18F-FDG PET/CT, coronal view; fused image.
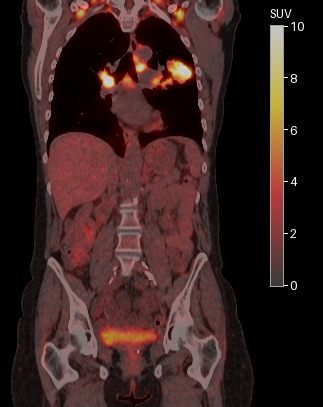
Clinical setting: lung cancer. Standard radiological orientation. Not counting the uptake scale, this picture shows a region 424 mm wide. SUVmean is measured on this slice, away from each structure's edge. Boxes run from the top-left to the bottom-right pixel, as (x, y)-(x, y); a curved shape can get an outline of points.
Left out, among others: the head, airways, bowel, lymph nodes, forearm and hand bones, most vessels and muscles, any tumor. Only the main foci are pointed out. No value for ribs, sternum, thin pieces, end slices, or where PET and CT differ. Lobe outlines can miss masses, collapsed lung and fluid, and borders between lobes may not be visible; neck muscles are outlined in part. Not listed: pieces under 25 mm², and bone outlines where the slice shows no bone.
The plane lies in the middle of the trunk.
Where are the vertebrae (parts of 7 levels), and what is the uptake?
At (116, 0)-(124, 1) and (134, 0)-(142, 1) and (107, 0)-(149, 18) and (121, 19)-(134, 31) and (122, 203)-(132, 205) and (119, 210)-(139, 228) and (116, 233)-(139, 250) and (118, 255)-(136, 273); SUVmean about 1.3.
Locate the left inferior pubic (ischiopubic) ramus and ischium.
At (154, 364)-(160, 376).
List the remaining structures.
Inferior vena cava: (107, 159)-(118, 200); SUVmean about 1.6, below the liver
Left ribs: outline (151, 4) (156, 6) (167, 17) (169, 23) (163, 20) (158, 14) (151, 10) (149, 7) and (181, 38)-(188, 46) and (192, 54)-(196, 63) and (196, 68)-(200, 76) and (197, 81)-(200, 89) and (198, 99)-(202, 110) and (201, 120)-(205, 130) and (201, 141)-(205, 151) and (203, 163)-(205, 172) and (195, 193)-(197, 202)
Left gluteus medius: (200, 263)-(220, 331); SUVmean about 0.9
Right ilium and acetabulum: outline (49, 257) (56, 261) (69, 288) (85, 306) (89, 325) (92, 328) (92, 335) (96, 343) (95, 355) (81, 352) (85, 339) (79, 333) (70, 333) (68, 329) (70, 318) (68, 294) (62, 281) (49, 265); SUVmean about 0.8
Right humerus: (35, 0)-(60, 12); SUVmean about 0.5
Pulmonary artery: (139, 69)-(153, 82) and (104, 83)-(124, 93); SUVmean about 0.9, below the liver
Right scapula: outline (60, 8) (59, 18) (46, 41) (40, 73) (41, 91) (40, 97) (37, 98) (34, 69) (42, 44) (44, 15) (45, 13) (56, 13) and (70, 2)-(77, 10); SUVmean about 0.8
Left clavicle: (168, 6)-(175, 12)
Left iliac artery: (142, 261)-(155, 286)
Left atrium: (114, 94)-(148, 123); SUVmean about 1.0, below the liver
Right inferior pubic (ischiopubic) ramus and ischium: (100, 366)-(106, 378)
Left humerus: (195, 0)-(222, 20); SUVmean about 0.3
Left ilium and acetabulum: outline (201, 251) (204, 253) (206, 260) (200, 266) (188, 296) (188, 312) (192, 323) (190, 325) (181, 325) (171, 334) (169, 338) (176, 343) (177, 348) (174, 350) (170, 348) (165, 352) (163, 338) (170, 316) (170, 309) (175, 298) (191, 277) (196, 257); SUVmean about 0.9
Stomach: (144, 139)-(176, 173); SUVmean about 1.6, below the liver
Spleen: (173, 137)-(200, 175); SUVmean about 1.5, below the liver
Left adrenal gland: (143, 165)-(149, 183)
Urinary bladder: (97, 324)-(154, 344); peak SUV 6.2 in this picture
Left lower lobe: (139, 101)-(202, 145); SUVmean about 0.4, well below the liver
Right clavicle: (76, 0)-(86, 8)
Myocardium: (145, 114)-(160, 130)
Left scapula: (183, 2)-(187, 7)
Right lower lobe: (48, 99)-(124, 155); SUVmean about 0.3, well below the liver
Right upper lobe: (53, 13)-(128, 93); SUVmean about 0.3, well below the liver
Liver: (48, 133)-(116, 218); SUVmean about 1.9
Aorta: (125, 137)-(139, 198) and (135, 47)-(152, 61); SUVmean about 1.1, below the liver
Left upper lobe: (136, 17)-(197, 108); SUVmean about 0.4, well below the liver
Right ribs: (93, 6)-(102, 10) and (114, 15)-(119, 20) and (66, 28)-(75, 40) and (56, 49)-(61, 57) and (51, 60)-(55, 70) and (48, 75)-(53, 83) and (48, 92)-(52, 100) and (46, 111)-(50, 121) and (45, 131)-(47, 142) and (43, 154)-(45, 162) and (48, 184)-(49, 194)
Left femur: (171, 323)-(219, 387); SUVmean about 0.6
Right femur: (41, 330)-(86, 387); SUVmean about 0.5
Right middle lobe: (53, 90)-(104, 104)
Right kidney: (74, 203)-(95, 247); SUVmean about 1.9, similar to the liver
Pancreas: (151, 169)-(179, 190); SUVmean about 1.4, below the liver
Right gluteus medius: (37, 266)-(58, 344); SUVmean about 0.8
Right gluteus minimus: (50, 289)-(69, 342); SUVmean about 0.9
Right iliac vein: outline (114, 257) (117, 259) (117, 262) (113, 266) (110, 275) (106, 278) (106, 282) (103, 288) (99, 292) (99, 289) (101, 289) (105, 284) (107, 270) (109, 269) (109, 263)
Left iliac vein: (133, 261)-(142, 271) and (156, 291)-(163, 303); SUVmean about 1.1, below the liver
Left iliopsoas: outline (148, 223) (157, 231) (162, 244) (169, 270) (169, 284) (172, 285) (191, 266) (190, 277) (185, 286) (169, 303) (161, 292) (147, 262) (146, 233); SUVmean about 1.1
Right iliopsoas: outline (106, 225) (110, 225) (112, 236) (110, 262) (106, 270) (106, 277) (101, 288) (92, 293) (88, 303) (84, 303) (70, 288) (65, 276) (68, 274) (77, 279) (84, 287) (90, 288) (90, 261) (92, 260) (93, 246) (100, 229); SUVmean about 0.9
Left gluteus minimus: (189, 285)-(205, 333); SUVmean about 0.8
There is a focus of increased uptake in the chest, right of the midline, next to the right upper lobe and the pulmonary artery (peak over SUV 10, where the scale ends), at (99, 69)-(115, 87). An area of increased uptake lies in the left lung field, in or next to the left upper lobe, covering (151, 58)-(193, 87); peak over SUV 10, where the scale ends. A focus of increased uptake lies in the chest, left of the midline, next to the aorta and the pulmonary artery, at (132, 54)-(148, 72); peak over SUV 10, where the scale ends. A focus of increased uptake lies in the lower neck, right of the midline, next to the right clavicle and the right scapula, at (74, 6)-(88, 20); peak SUV 9.9 in this picture. Focal uptake in the lower neck or upper chest, left of the midline, next to the left clavicle, at (173, 6)-(185, 25): peak SUV 9.1 in this picture. A focus of increased uptake lies in the chest, near the midline, at (121, 75)-(135, 87); peak SUV 6.2 in this picture.